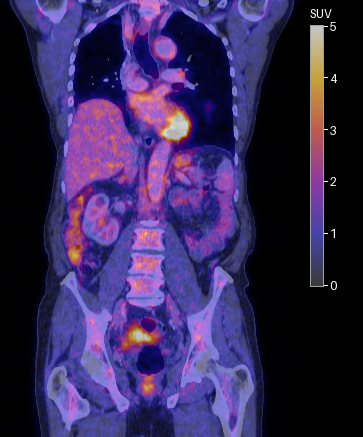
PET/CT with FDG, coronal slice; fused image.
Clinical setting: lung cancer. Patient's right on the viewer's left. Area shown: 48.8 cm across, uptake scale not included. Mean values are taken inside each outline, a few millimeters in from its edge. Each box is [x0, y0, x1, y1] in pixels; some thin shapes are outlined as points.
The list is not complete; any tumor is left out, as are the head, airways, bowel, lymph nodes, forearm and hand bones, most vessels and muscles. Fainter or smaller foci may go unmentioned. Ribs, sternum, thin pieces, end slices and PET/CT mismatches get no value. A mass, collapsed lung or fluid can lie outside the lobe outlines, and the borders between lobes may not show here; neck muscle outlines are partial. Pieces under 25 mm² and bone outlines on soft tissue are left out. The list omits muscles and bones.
The plane lies in the middle of the trunk.
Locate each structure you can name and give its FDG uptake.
Anatomy and uptake:
Right adrenal gland: [116, 178, 123, 185]
Right kidney: [83, 193, 118, 245]; SUVmean about 1.8, similar to the liver
Liver: [65, 99, 133, 200]; SUVmean about 2.1
Left lower lobe: [188, 103, 233, 153]; SUVmean about 0.4, well below the liver
Right lower lobe: outline 87,88 90,90 112,90 119,94 123,92 123,106 129,125 127,127 125,125 123,113 119,107 108,98 86,98 74,106 74,96; SUVmean about 0.9, below the liver
Right middle lobe: [73, 81, 79, 95]
Left upper lobe: [162, 13, 231, 106]; SUVmean about 0.4, well below the liver
Right upper lobe: [74, 15, 124, 93]; SUVmean about 0.4, well below the liver
Pancreas: [188, 169, 201, 183]
Spleen: [215, 158, 232, 190]; SUVmean about 1.7, below the liver
Stomach: [174, 156, 190, 166]; SUVmean about 2.8, above the liver
Myocardium: [177, 120, 187, 132]; peak over SUV 5, where the scale ends
Left atrium: [133, 92, 173, 128]; SUVmean about 2.4, similar to the liver
Aorta: [147, 141, 169, 202] and [155, 39, 175, 57]; SUVmean about 1.9, similar to the liver
Left iliac vein: [166, 298, 177, 316]
Right iliac vein: [119, 300, 121, 303]
Inferior vena cava: [124, 146, 137, 183] and [139, 126, 144, 132] and [136, 139, 140, 142]; SUVmean about 1.6, below the liver
Portal and splenic vein: [175, 173, 189, 183]
Pulmonary artery: [162, 69, 182, 82] and [126, 79, 147, 91]; SUVmean about 1.8, similar to the liver
Further areas of uptake in the abdomen or pelvis: [130, 328, 150, 340]; peak over SUV 5, where the scale ends.